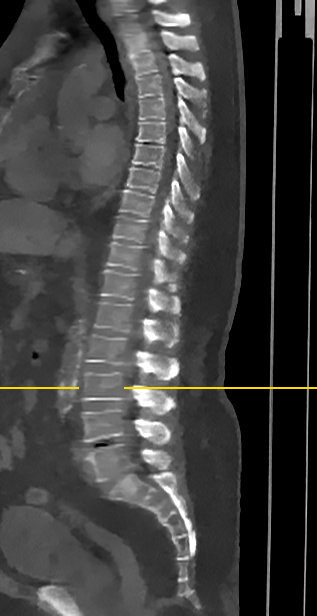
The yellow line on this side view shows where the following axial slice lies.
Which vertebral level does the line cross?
The line runs through the body of L3.
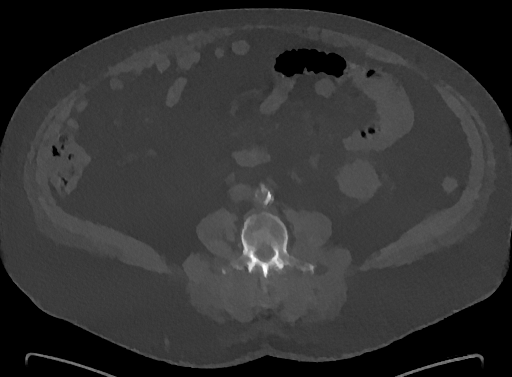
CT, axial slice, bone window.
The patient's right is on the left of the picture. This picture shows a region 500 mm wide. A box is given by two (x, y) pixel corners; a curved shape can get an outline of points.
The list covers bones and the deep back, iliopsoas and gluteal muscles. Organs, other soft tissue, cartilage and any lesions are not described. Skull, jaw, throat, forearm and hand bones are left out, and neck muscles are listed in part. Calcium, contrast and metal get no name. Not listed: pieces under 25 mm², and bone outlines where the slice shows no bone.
[{"structure": "L3 vertebra", "location": "(232, 213)-(312, 278)"}, {"structure": "left deep back muscles", "location": "(271, 267)-(342, 319)"}, {"structure": "right deep back muscles", "location": "(192, 273)-(260, 318)"}, {"structure": "left psoas", "location": "(288, 211)-(328, 256)"}, {"structure": "right psoas", "location": "(201, 211)-(236, 255)"}]